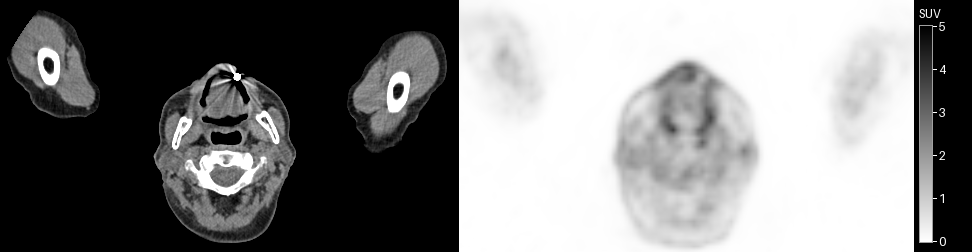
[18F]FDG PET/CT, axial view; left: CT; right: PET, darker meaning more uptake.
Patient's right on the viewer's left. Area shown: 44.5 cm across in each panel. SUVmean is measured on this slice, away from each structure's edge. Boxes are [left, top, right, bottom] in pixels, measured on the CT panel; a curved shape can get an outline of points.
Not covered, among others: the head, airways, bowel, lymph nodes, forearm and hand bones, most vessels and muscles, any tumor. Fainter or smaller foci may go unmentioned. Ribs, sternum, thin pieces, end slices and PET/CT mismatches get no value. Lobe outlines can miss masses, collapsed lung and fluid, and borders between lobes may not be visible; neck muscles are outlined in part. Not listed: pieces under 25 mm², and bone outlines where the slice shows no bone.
Level of the upper cervical spine.
[{"structure": "left humerus", "location": "[387, 71, 409, 112]", "uptake": "SUVmean 0.9"}, {"structure": "right humerus", "location": "[38, 47, 59, 85]", "uptake": "SUVmean 1.0"}, {"structure": "cervical vertebrae (parts of two levels)", "location": "[211, 151, 239, 165] and outline 245,154 252,157 251,169 257,167 260,157 266,158 266,164 257,168 249,182 235,193 223,194 202,187 199,175 185,167 190,160 199,171 200,158 207,155 212,163 210,179 222,188 229,188 247,171 239,164", "uptake": "SUVmean 1.2"}]
Focal uptake at the level of the upper neck, left of the midline, in front of the spine, at [239, 106, 255, 133]: peak SUV 3.7 in this picture. A focus of increased uptake lies at the level of the upper neck, right of the midline, in front of the spine, at [204, 116, 217, 133]; peak SUV 3.7 in this picture. Focal uptake at the level of the upper neck, over 4 cm in front of the spine, near the midline, at [222, 66, 235, 80]: peak SUV 3.2 in this picture.